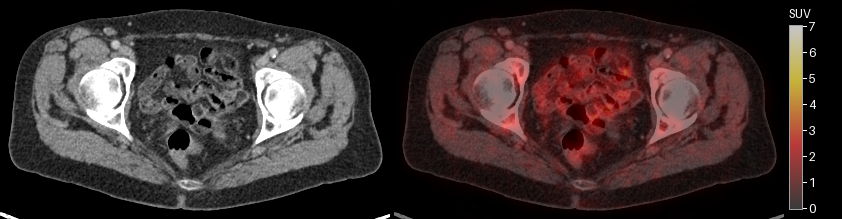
18F-FDG PET/CT, axial view; CT on the left, PET fused with CT on the right.
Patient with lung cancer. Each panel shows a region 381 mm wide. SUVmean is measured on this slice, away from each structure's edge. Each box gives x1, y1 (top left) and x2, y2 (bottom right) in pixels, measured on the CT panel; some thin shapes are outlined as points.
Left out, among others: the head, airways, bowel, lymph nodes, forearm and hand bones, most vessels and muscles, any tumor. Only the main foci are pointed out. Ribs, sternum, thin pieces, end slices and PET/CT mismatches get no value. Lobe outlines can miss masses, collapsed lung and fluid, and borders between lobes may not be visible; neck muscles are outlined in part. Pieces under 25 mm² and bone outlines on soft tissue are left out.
Pelvic level.
On this slice:
Left external iliac or femoral artery: x1=268 y1=48 x2=278 y2=57
Right external iliac or femoral artery: x1=111 y1=41 x2=119 y2=49
Left external iliac or femoral vein: x1=256 y1=55 x2=269 y2=66
Right external iliac or femoral vein: x1=119 y1=45 x2=130 y2=55
Left gluteus maximus: outline 339,132 344,135 344,144 332,157 235,186 214,183 214,178 223,168 235,167 280,148; SUVmean 0.7
Right gluteus maximus: x1=42 y1=124 x2=162 y2=183; SUVmean 0.7
Left gluteus medius: x1=316 y1=81 x2=350 y2=135; SUVmean 0.8
Right gluteus medius: x1=33 y1=68 x2=59 y2=123; SUVmean 0.9
Left gluteus minimus: x1=308 y1=70 x2=332 y2=124; SUVmean 0.8
Right gluteus minimus: x1=54 y1=76 x2=79 y2=115
Left iliopsoas: x1=274 y1=45 x2=315 y2=71; SUVmean 0.9
Right iliopsoas: x1=77 y1=38 x2=108 y2=60; SUVmean 1.1
Left hip bone around the acetabulum: x1=256 y1=68 x2=301 y2=143; SUVmean 1.3
Right hip bone around the acetabulum: x1=88 y1=58 x2=135 y2=137; SUVmean 1.4
Coccyx or lowest sacrum: x1=180 y1=179 x2=196 y2=189
Left femur: x1=264 y1=77 x2=306 y2=119; SUVmean 0.5
Right femur: x1=79 y1=67 x2=121 y2=111; SUVmean 0.5